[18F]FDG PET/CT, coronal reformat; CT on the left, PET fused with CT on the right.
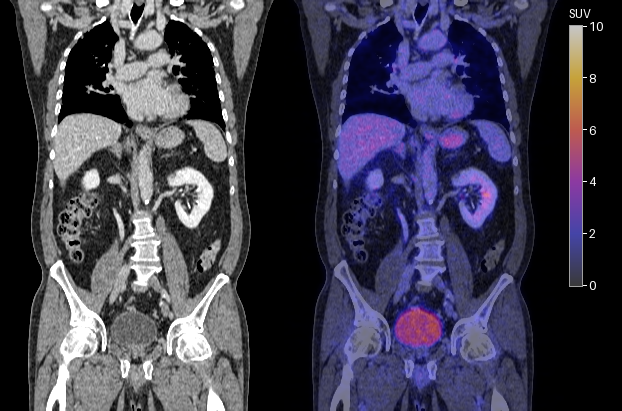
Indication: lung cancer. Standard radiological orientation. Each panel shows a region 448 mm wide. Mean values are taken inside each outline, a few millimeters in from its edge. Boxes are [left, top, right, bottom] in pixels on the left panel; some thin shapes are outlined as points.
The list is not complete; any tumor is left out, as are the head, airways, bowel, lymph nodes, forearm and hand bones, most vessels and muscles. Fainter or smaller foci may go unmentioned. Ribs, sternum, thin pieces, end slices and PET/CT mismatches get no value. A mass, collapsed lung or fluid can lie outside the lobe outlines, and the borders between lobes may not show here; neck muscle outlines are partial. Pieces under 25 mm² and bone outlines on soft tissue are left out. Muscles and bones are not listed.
The plane lies in the middle of the trunk.
Outlined structures:
Left adrenal gland: [161, 154, 167, 157]
Right adrenal gland: [109, 143, 121, 159]
Urinary bladder: [111, 313, 156, 344]; peak SUV 5.9 in this picture
Left kidney: [168, 167, 212, 228]; SUVmean about 2.7
Right kidney: [83, 169, 99, 189]; SUVmean about 2.1
Liver: [54, 114, 121, 189]; SUVmean about 2.8
Left lower lobe: [185, 113, 224, 128]
Right lower lobe: [58, 98, 130, 127]; SUVmean about 0.6
Right middle lobe: [62, 77, 118, 104]; SUVmean about 0.9
Left upper lobe: [164, 21, 220, 113]; SUVmean about 0.9
Right upper lobe: [64, 21, 116, 80]; SUVmean about 0.8
Spleen: [187, 120, 226, 160]; SUVmean about 2.0
Stomach: [154, 126, 184, 147]; SUVmean about 3.0
Left thyroid lobe: [144, 0, 153, 16]; SUVmean about 1.6
Right thyroid lobe: [121, 0, 130, 14]; SUVmean about 1.1
Myocardium: [162, 84, 188, 119]; SUVmean about 2.0
Left atrium: [123, 77, 167, 113]; SUVmean about 2.1
Right atrium: [129, 111, 132, 115]
Left ventricle: [163, 94, 175, 113]
Aorta: [138, 150, 151, 202] and [134, 32, 161, 50]; SUVmean about 2.0
Left iliac artery: [161, 287, 168, 301] and [168, 312, 172, 318]
Left iliac vein: [149, 274, 159, 290] and [161, 304, 167, 316]
Right iliac vein: outline 124,263 129,265 129,271 114,301 109,303 110,293 117,279 117,274; SUVmean about 1.6
Inferior vena cava: [127, 113, 142, 121] and [124, 137, 128, 147]
Pulmonary artery: [115, 53, 165, 80]; SUVmean about 2.0
Increased uptake in or close to the left kidney lies at [198, 191, 205, 196]; peak SUV 5.3 in this picture.